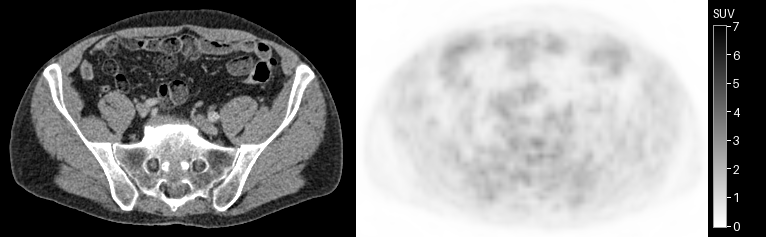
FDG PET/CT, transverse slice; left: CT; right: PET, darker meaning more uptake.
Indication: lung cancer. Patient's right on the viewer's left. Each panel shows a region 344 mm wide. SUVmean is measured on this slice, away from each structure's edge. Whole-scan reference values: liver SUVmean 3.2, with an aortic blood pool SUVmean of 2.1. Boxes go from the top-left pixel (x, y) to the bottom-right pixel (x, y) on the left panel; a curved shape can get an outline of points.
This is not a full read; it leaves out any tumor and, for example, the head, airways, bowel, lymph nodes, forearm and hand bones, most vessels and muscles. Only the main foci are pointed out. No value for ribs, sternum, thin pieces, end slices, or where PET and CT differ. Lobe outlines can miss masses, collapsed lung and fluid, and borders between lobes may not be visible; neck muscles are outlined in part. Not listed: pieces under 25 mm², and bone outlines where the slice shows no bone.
Pelvis.
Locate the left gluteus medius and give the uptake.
Outline (312, 91) (316, 91) (323, 104) (319, 140) (302, 157) (272, 170) (249, 186) (250, 171) (264, 151) (297, 121); SUVmean about 1.0.
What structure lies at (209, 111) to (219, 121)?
Left iliac artery.
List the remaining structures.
Left iliopsoas: (220, 78) to (293, 141); SUVmean about 0.9
Sacrum: (113, 124) to (239, 211); SUVmean about 1.6
Right iliac vein: (137, 104) to (148, 117)
Right gluteus minimus: (44, 84) to (51, 101)
Right gluteus medius: outline (35, 96) (45, 99) (75, 140) (99, 164) (103, 171) (102, 180) (89, 177) (43, 146) (30, 115); SUVmean about 0.9
Right iliac artery: (144, 98) to (156, 106)
Left ilium: outline (301, 64) (313, 71) (313, 78) (303, 88) (296, 112) (260, 151) (236, 200) (220, 211) (213, 206) (213, 193) (237, 164) (241, 145) (259, 144) (283, 121) (292, 98) (297, 67); SUVmean about 1.3
Right deep back muscles: (140, 196) to (168, 214); SUVmean about 0.9
Left gluteus maximus: outline (297, 167) (300, 168) (302, 183) (293, 191) (245, 211) (235, 211) (253, 188); SUVmean about 0.8
Right gluteus maximus: (55, 165) to (109, 206); SUVmean about 0.8
Left iliac vein: (193, 115) to (217, 134); SUVmean about 1.7, below the liver
Right iliopsoas: (64, 84) to (132, 140); SUVmean about 0.9
Left deep back muscles: (184, 201) to (206, 214)
Right ilium: outline (55, 62) (60, 65) (63, 101) (69, 114) (87, 138) (109, 142) (112, 158) (136, 190) (137, 197) (131, 209) (123, 209) (112, 197) (100, 162) (53, 101) (44, 70); SUVmean about 1.4